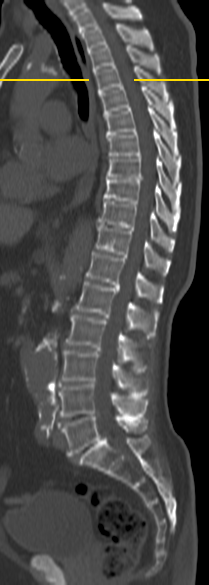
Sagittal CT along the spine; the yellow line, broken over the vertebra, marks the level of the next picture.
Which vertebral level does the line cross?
The slice is at T4.
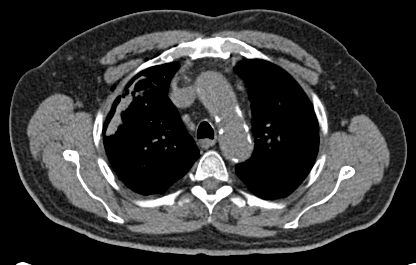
CT, axial slice, soft-tissue window.
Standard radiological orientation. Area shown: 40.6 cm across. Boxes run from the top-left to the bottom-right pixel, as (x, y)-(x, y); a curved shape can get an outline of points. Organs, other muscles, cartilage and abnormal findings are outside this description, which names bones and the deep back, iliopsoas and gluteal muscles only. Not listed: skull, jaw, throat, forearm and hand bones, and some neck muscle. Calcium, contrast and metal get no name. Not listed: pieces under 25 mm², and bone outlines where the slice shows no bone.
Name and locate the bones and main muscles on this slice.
The T4 vertebra is at (196, 152)-(227, 180) and outline (192, 189) (198, 192) (200, 190) (207, 195) (215, 195) (216, 192) (223, 192) (228, 189) (231, 189) (231, 191) (219, 199) (210, 211) (207, 204) (193, 194). The part of T5 is at (233, 198)-(244, 205) and (218, 186)-(229, 191) and (193, 186)-(204, 191). The left 2nd rib is at (247, 46)-(271, 60). The left 3rd rib is at (313, 95)-(326, 134). Left 4th rib: (307, 156)-(323, 186). Left 5th rib at (243, 193)-(280, 206). The right 2nd rib is at (135, 52)-(171, 72). Right 3rd rib: (93, 115)-(101, 146). Right 4th rib at (99, 160)-(118, 189). Right 5th rib: (139, 192)-(179, 205). Sternum at (191, 37)-(228, 59). Left scapula at outline (344, 166) (351, 167) (354, 170) (353, 174) (341, 180) (335, 192) (328, 199) (304, 211) (298, 218) (296, 226) (286, 227) (285, 225) (294, 220) (302, 211) (325, 198) (334, 189) (340, 170). The right scapula is at outline (66, 150) (75, 151) (78, 154) (79, 174) (87, 188) (122, 221) (109, 219) (105, 206) (84, 188) (77, 176) (75, 163) (63, 155). Left deep back muscles: (215, 200)-(249, 223). Right deep back muscles: (170, 200)-(206, 220).